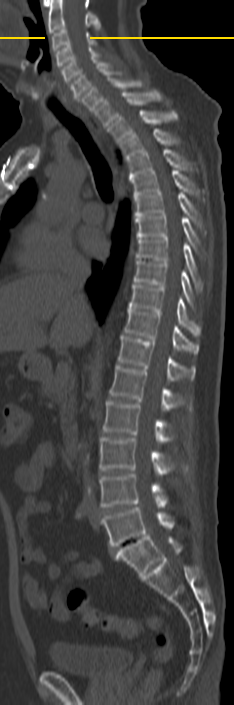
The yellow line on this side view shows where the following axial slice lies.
The line runs through the body of C3.
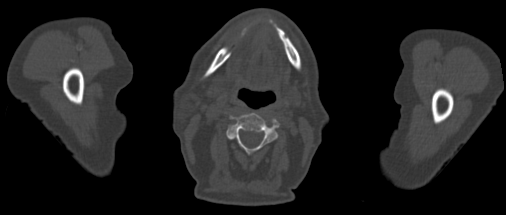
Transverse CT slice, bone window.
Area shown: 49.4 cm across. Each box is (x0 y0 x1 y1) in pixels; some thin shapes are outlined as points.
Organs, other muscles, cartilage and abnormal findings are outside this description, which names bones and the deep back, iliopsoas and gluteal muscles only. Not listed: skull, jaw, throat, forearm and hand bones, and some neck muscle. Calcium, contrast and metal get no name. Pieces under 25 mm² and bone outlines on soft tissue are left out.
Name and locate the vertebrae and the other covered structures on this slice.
[{"structure": "C3", "location": "(226 114 279 154)"}, {"structure": "left humerus", "location": "(431 87 453 124)"}, {"structure": "right humerus", "location": "(63 66 84 105)"}]